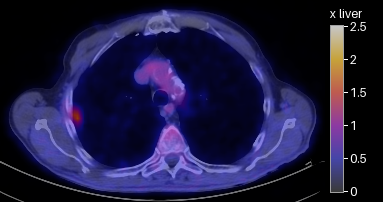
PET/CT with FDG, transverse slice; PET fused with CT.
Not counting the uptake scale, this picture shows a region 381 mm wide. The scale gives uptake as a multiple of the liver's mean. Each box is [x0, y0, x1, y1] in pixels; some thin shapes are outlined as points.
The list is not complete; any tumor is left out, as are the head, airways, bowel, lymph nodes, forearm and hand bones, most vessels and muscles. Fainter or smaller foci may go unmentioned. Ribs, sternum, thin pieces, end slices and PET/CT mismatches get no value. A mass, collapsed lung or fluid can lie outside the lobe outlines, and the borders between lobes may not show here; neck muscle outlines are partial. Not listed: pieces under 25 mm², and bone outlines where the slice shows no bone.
Chest.
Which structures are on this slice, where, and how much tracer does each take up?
Left lower lobe [184, 133, 249, 162]: mean uptake 0.2 times the liver's. The left upper lobe is at [157, 30, 262, 144], mean uptake 0.2 times the liver's. Right upper lobe, [73, 35, 163, 166], mean uptake 0.2 times the liver's. Aorta: [153, 62, 167, 82]. Left deep back muscles: [177, 171, 199, 183]. The right deep back muscles are at [144, 171, 168, 184]. Left scapula at outline 288,119 294,119 294,125 283,131 277,146 246,170 257,157 267,153 278,142 283,125. The right scapula is at outline 41,119 46,121 55,143 66,153 78,158 88,169 87,172 83,171 81,164 75,158 62,152 53,143 45,128 37,129 35,127 36,122. Sternum at [145, 14, 178, 33]. Vertebrae (parts of two levels) [159, 126, 185, 153] and [142, 157, 167, 176] and [175, 157, 201, 173] and [166, 168, 178, 176]: mean uptake 0.9 times the liver's. Right ribs at [92, 40, 113, 64] and [66, 91, 71, 111] and [66, 121, 75, 137] and [79, 149, 91, 163] and outline 156,149 159,152 158,158 135,174 108,175 119,169 141,164 149,159. The left ribs are at [212, 31, 222, 39] and [250, 63, 262, 81] and [263, 100, 269, 115] and [253, 133, 263, 151] and outline 186,149 192,156 209,167 210,165 229,165 238,169 235,171 209,171 201,168 185,157.
A focus of increased uptake lies in the right lung field, in or next to the right upper lobe, at [73, 113, 79, 120]; peak uptake 1.7 times the liver's mean.